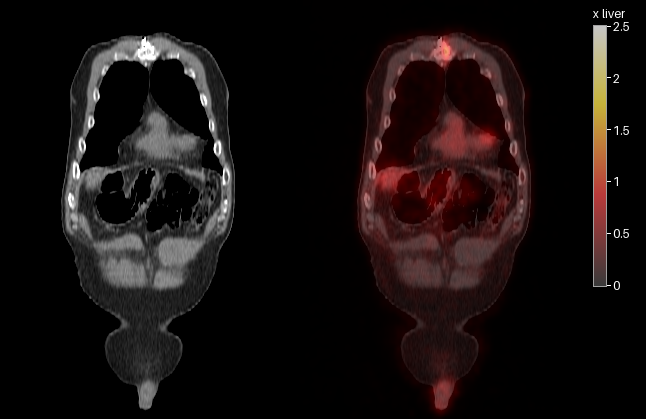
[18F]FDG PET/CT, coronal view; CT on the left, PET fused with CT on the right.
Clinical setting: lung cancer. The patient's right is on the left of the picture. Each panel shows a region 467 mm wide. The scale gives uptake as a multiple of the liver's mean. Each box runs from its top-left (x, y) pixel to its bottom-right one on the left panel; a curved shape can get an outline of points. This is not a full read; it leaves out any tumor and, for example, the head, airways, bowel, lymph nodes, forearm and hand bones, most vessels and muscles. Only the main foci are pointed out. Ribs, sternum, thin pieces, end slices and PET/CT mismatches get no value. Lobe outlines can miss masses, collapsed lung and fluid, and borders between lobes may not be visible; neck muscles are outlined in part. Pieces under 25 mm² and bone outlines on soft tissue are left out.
The plane lies in the front part of the trunk.
Liver: (86, 169) to (107, 187). The right middle lobe is at (81, 116) to (137, 168), mean uptake 0.2 times the liver's. Left upper lobe, outline (155, 63) (180, 63) (182, 74) (186, 78) (191, 78) (197, 91) (200, 105) (204, 109) (205, 118) (208, 122) (208, 133) (212, 141) (212, 152) (219, 163) (221, 171) (218, 171) (217, 168) (211, 168) (210, 165) (203, 165) (203, 153) (206, 147) (209, 146) (209, 138) (202, 137) (201, 133) (195, 133) (190, 127) (181, 124) (180, 121) (176, 121) (174, 116) (169, 115) (156, 97) (153, 96) (151, 72), mean uptake 0.1 times the liver's. Right upper lobe, (95, 63) to (148, 118), mean uptake 0.1 times the liver's. Stomach (119, 169) to (159, 221): mean uptake 0.5 times the liver's. Myocardium: (184, 138) to (194, 146). Right ventricle (138, 113) to (183, 158): mean uptake 0.6 times the liver's. The sternum is at (136, 38) to (158, 62). Right ribs at (102, 69) to (107, 74) and (94, 91) to (99, 99) and (89, 119) to (93, 127) and (80, 141) to (85, 152) and (73, 163) to (78, 177) and (69, 194) to (72, 202). The left ribs are at (185, 69) to (194, 77) and (200, 97) to (205, 105) and (209, 122) to (213, 130) and (214, 144) to (220, 155) and (222, 169) to (229, 183).